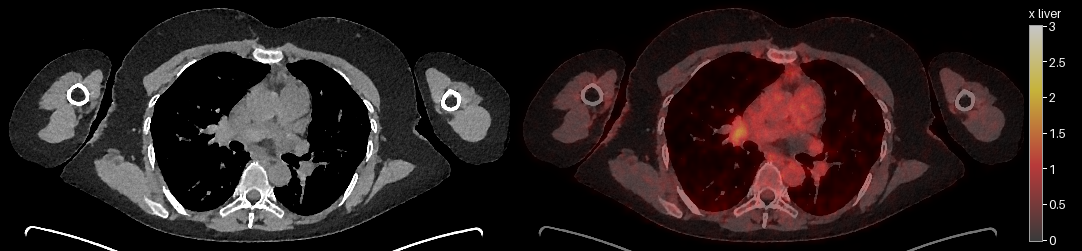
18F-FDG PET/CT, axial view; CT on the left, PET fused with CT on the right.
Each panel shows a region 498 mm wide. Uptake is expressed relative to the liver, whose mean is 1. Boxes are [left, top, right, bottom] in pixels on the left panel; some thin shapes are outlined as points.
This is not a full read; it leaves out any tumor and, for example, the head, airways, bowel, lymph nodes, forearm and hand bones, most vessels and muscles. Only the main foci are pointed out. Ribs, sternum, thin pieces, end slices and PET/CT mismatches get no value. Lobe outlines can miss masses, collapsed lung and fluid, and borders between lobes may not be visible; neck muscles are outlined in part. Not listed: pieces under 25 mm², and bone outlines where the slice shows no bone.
Chest.
| Structure | Location | Uptake |
|---|---|---|
| left lower lobe | [274, 175, 336, 216] | mean uptake 0.3 times the liver's |
| right lower lobe | [164, 148, 249, 211] | mean uptake 0.3 times the liver's |
| left upper lobe | [290, 59, 370, 197] | mean uptake 0.2 times the liver's |
| right upper lobe | [150, 51, 270, 174] | mean uptake 0.2 times the liver's |
| aorta | [247, 89, 278, 117] and [268, 163, 292, 187] | mean uptake 0.9 times the liver's |
| main pulmonary artery | [279, 84, 308, 120] | mean uptake 1.0 times the liver's |
| pulmonary artery | [222, 126, 261, 142] | - |
| left deep back muscles | [256, 212, 286, 228] | mean uptake 0.4 times the liver's |
| right deep back muscles | [218, 210, 246, 226] | mean uptake 0.3 times the liver's |
| left humerus | [442, 89, 462, 110] | mean uptake 0.1 times the liver's |
| right humerus | [67, 83, 89, 105] | mean uptake 0.1 times the liver's |
| right scapula | [150, 203, 167, 216] | - |
| sternum | [253, 49, 281, 63] | - |
| vertebrae (parts of two levels) | outline 253,163 266,172 269,183 267,200 281,214 239,208 222,216 222,209 229,208 239,199 243,171 and [248, 215, 252, 228] | mean uptake 0.7 times the liver's |
| right ribs | [178, 61, 194, 75] and [149, 95, 158, 106] and [144, 118, 151, 134] and [149, 146, 154, 166] and [162, 187, 188, 214] and [233, 188, 239, 198] | - |
| left ribs | [338, 72, 349, 83] and [364, 100, 372, 111] and [370, 120, 375, 132] and [366, 141, 372, 160] and [339, 173, 357, 205] and [268, 189, 281, 210] | - |